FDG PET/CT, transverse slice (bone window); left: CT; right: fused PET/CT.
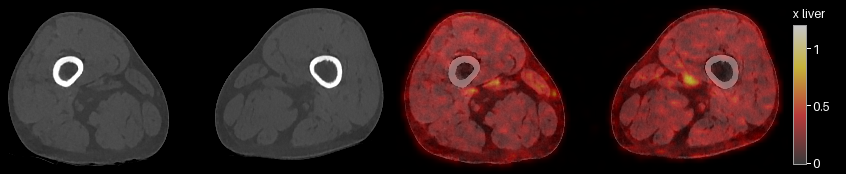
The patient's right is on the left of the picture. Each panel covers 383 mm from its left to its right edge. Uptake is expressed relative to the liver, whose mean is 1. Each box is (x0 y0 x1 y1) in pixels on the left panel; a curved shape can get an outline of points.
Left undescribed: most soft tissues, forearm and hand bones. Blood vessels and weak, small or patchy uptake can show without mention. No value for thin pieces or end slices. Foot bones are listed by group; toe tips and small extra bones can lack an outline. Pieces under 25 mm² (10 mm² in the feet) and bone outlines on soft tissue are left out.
Thigh level.
[{"structure": "left femur", "location": "(310 54 343 87)", "uptake": "mean uptake 0.1 times the liver's"}, {"structure": "right femur", "location": "(52 54 83 87)", "uptake": "mean uptake 0.1 times the liver's"}]